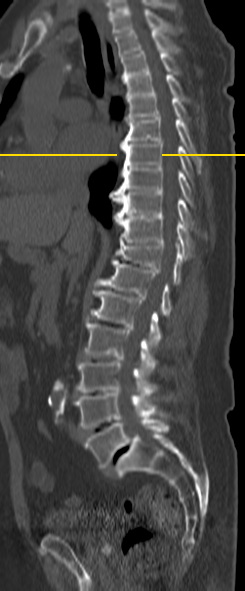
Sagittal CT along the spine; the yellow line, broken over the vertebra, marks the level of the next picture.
The line crosses the T7 vertebral body.
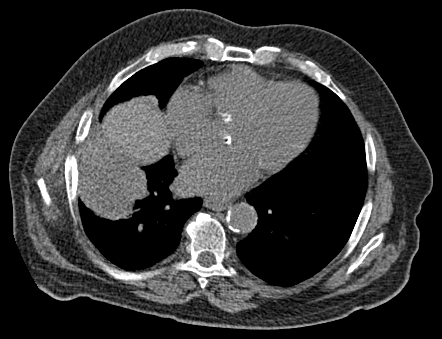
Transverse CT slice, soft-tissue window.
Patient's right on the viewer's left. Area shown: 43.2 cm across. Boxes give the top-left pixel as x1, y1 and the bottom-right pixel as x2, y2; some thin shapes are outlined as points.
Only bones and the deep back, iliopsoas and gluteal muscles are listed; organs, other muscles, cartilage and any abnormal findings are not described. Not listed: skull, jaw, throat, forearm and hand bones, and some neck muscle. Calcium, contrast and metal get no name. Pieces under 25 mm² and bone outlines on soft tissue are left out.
Part of T6 at x1=199 y1=277 x2=206 y2=287. T7 vertebra at x1=173 y1=213 x2=233 y2=276. Left 5th rib at x1=319 y1=76 x2=344 y2=99. Left 6th rib: x1=365 y1=137 x2=375 y2=170. The left 7th rib is at outline 368,204 370,204 369,216 363,232 344,258 350,247 348,241 360,211. The right 5th rib is at outline 150,51 152,51 153,62 136,70 115,89 108,89 120,71 130,67. The right 6th rib is at x1=76 y1=111 x2=90 y2=143. Right 7th rib at x1=65 y1=157 x2=76 y2=212. Right 8th rib: x1=111 y1=270 x2=153 y2=278. Sternum: x1=222 y1=46 x2=254 y2=61. Left scapula: outline 380,234 382,235 380,242 367,253 355,268 349,271 363,247 373,237. Right scapula at x1=38 y1=179 x2=49 y2=203. Left deep back muscles at x1=210 y1=279 x2=250 y2=303. The right deep back muscles are at x1=151 y1=273 x2=195 y2=296.